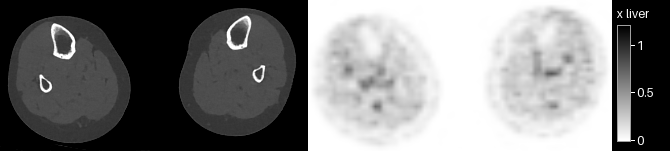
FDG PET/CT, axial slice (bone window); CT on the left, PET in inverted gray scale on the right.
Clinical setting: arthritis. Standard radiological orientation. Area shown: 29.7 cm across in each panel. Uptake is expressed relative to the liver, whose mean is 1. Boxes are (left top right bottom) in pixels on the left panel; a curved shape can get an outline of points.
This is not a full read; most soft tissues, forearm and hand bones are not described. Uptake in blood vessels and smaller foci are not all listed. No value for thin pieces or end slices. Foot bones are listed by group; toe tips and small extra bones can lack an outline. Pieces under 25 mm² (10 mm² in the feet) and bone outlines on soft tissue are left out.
Lower legs.
[{"structure": "left fibula", "location": "(253 64 265 83)"}, {"structure": "right fibula", "location": "(39 75 52 94)"}, {"structure": "left tibia", "location": "(226 15 252 51)", "uptake": "mean uptake 0.1 times the liver's"}, {"structure": "right tibia", "location": "(50 22 76 60)", "uptake": "mean uptake 0.1 times the liver's"}]